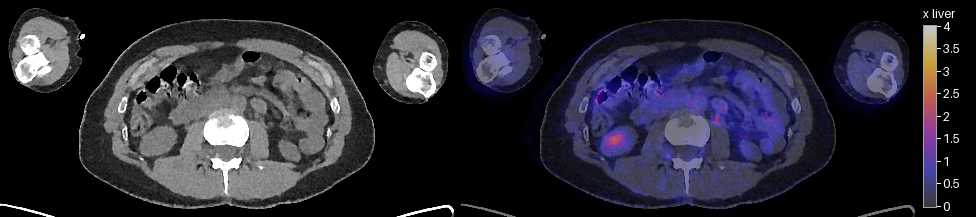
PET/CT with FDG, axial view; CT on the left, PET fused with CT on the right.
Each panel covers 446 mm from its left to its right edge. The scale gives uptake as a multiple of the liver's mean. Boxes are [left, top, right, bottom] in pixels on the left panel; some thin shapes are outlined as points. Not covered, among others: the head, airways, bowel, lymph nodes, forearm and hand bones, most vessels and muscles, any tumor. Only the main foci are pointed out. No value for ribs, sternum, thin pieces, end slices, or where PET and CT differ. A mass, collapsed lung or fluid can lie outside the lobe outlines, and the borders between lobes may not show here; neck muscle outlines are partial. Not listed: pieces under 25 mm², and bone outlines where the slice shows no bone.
Abdomen.
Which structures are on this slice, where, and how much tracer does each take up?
[{"structure": "left kidney", "location": "[281, 141, 298, 159]"}, {"structure": "right kidney", "location": "[139, 126, 175, 154]", "uptake": "mean uptake 1.3 times the liver's"}, {"structure": "aorta", "location": "[231, 95, 246, 109]"}, {"structure": "left deep back muscles", "location": "[230, 167, 292, 197]", "uptake": "mean uptake 0.3 times the liver's"}, {"structure": "right deep back muscles", "location": "[155, 167, 222, 197]", "uptake": "mean uptake 0.3 times the liver's"}, {"structure": "left psoas", "location": "[250, 124, 268, 157]", "uptake": "mean uptake 0.2 times the liver's"}, {"structure": "right psoas", "location": "[183, 124, 203, 155]", "uptake": "mean uptake 0.3 times the liver's"}, {"structure": "vertebra", "location": "[204, 116, 248, 146] and outline 215,158 224,162 240,158 239,166 237,168 232,166 226,172 226,192 223,170 213,168 212,159", "uptake": "mean uptake 0.3 times the liver's"}, {"structure": "right ribs", "location": "[118, 98, 126, 112] and [123, 127, 126, 138]"}, {"structure": "left rib", "location": "[330, 99, 339, 112]"}]
Increased uptake in or close to the right kidney lies at [149, 135, 157, 143]; peak uptake 2.6 times the liver's mean.